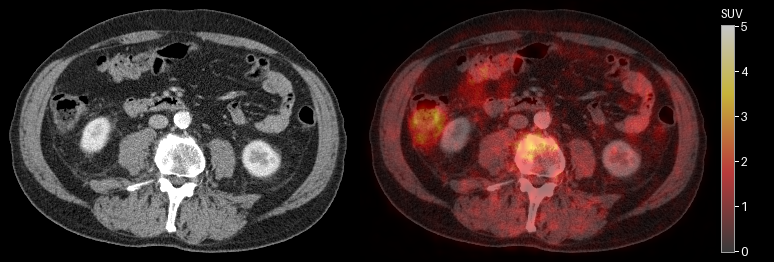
FDG PET/CT, axial view; CT on the left, PET fused with CT on the right.
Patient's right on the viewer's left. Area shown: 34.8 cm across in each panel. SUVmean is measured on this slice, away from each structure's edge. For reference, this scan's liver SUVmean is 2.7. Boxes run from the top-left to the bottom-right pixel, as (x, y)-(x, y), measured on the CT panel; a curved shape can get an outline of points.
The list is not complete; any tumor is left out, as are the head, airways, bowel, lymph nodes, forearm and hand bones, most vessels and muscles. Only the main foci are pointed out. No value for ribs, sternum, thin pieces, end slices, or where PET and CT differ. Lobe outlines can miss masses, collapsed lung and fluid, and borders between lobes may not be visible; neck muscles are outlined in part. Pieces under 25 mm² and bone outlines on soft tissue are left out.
Abdomen.
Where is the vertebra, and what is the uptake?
At (155, 135)-(205, 176) and outline (163, 180) (175, 189) (192, 184) (191, 196) (184, 196) (175, 209) (172, 225) (174, 230) (171, 231) (167, 230) (170, 200) (169, 194) (161, 190) and (129, 184)-(140, 190); SUVmean 1.8.
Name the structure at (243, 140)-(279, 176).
Left kidney.
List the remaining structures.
Right deep back muscles: (98, 192)-(166, 234); SUVmean 0.9
Left psoas: (210, 140)-(234, 179); SUVmean 1.1
Right kidney: (81, 117)-(109, 151)
Right psoas: (120, 129)-(152, 173); SUVmean 1.1
Inferior vena cava: (149, 114)-(168, 128); SUVmean 0.9, well below the liver
Aorta: (173, 111)-(191, 127); SUVmean 1.3, below the liver
Left deep back muscles: (180, 197)-(239, 240); SUVmean 1.0